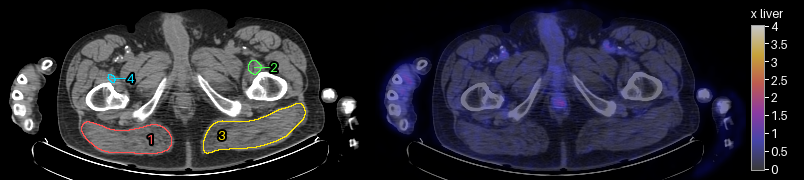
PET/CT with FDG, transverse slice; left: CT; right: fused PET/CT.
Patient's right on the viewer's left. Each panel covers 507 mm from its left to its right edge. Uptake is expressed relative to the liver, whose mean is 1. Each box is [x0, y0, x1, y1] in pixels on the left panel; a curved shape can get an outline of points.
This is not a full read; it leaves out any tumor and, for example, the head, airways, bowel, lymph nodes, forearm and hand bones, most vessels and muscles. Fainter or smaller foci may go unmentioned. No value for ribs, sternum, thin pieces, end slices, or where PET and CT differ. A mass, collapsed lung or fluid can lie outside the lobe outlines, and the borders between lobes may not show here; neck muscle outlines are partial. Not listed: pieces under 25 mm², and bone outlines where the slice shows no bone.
Pelvis.
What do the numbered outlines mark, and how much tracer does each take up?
1: right gluteus maximus, mean uptake 0.3 times the liver's
2: left iliopsoas
3: left gluteus maximus, mean uptake 0.2 times the liver's
4: right iliopsoas
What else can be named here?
Left inferior pubic (ischiopubic) ramus and ischium: outline 197,75 220,96 238,102 239,112 232,116 220,110 200,86; mean uptake 0.2 times the liver's
Right inferior pubic (ischiopubic) ramus and ischium: outline 163,79 166,83 152,111 143,120 134,116 133,113 153,97; mean uptake 0.2 times the liver's
Left femur: [247, 72, 287, 100]; mean uptake 0.2 times the liver's
Right femur: [85, 82, 127, 110]; mean uptake 0.2 times the liver's